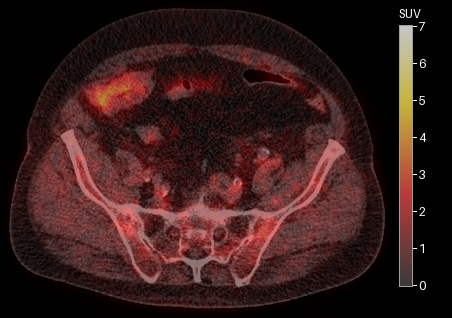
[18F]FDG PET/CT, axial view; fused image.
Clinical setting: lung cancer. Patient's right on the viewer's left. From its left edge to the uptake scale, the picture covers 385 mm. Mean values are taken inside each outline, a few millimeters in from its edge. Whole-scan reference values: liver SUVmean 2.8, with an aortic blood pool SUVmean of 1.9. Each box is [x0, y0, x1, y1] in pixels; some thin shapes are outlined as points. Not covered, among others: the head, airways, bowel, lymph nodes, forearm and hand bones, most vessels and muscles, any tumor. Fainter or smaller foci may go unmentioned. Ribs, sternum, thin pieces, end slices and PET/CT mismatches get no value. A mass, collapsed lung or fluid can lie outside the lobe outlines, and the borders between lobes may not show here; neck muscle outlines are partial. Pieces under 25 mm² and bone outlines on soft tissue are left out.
The slice passes through the pelvis.
| Structure | Location | Uptake |
|---|---|---|
| left iliac artery | [258, 148, 269, 159] | - |
| right iliac artery | [143, 170, 151, 181] | - |
| left iliac vein | [212, 174, 242, 201] | SUVmean 1.8, below the liver |
| right iliac vein | [152, 174, 162, 187] | - |
| left deep back muscles | [204, 265, 228, 286] | SUVmean 0.7 |
| right deep back muscles | [164, 264, 189, 284] | SUVmean 0.8 |
| left gluteus maximus | [261, 250, 328, 283] | SUVmean 0.7 |
| right gluteus maximus | [44, 240, 132, 283] | SUVmean 0.7 |
| left gluteus medius | [267, 167, 362, 255] | SUVmean 0.9 |
| right gluteus medius | [30, 159, 120, 250] | SUVmean 1.0 |
| left gluteus minimus | [323, 163, 337, 189] | - |
| right gluteus minimus | outline 59,147 65,150 78,187 97,205 98,212 81,206 67,192 53,161 53,153 | SUVmean 1.1 |
| left iliopsoas | [253, 143, 325, 207] | SUVmean 1.1 |
| right iliopsoas | [83, 140, 142, 201] | SUVmean 1.1 |
| left ilium | outline 329,140 336,140 343,153 331,163 316,196 280,222 260,254 259,264 248,284 236,286 230,268 235,256 247,243 247,236 258,216 256,210 279,210 302,193 323,159 | SUVmean 1.7 |
| right ilium | outline 69,130 74,133 95,184 118,203 134,203 132,213 142,228 155,266 159,268 159,275 152,283 133,266 110,214 79,186 69,150 61,138 61,134 | SUVmean 1.6 |
| sacrum | [133, 194, 257, 281] | SUVmean 1.2 |